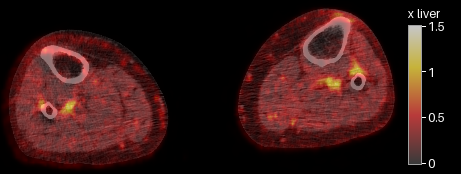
18F-FDG PET/CT, axial view; PET fused with CT.
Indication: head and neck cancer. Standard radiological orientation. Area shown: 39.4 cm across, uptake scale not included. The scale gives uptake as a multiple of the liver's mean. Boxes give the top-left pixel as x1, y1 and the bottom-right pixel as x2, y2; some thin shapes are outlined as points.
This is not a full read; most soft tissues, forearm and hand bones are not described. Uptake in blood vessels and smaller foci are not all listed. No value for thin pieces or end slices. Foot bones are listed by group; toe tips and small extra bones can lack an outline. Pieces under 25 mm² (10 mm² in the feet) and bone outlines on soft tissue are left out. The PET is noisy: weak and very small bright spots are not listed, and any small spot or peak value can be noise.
Lower legs.
Anatomy and uptake:
- Left fibula: x1=350 y1=73 x2=365 y2=90
- Right fibula: x1=40 y1=102 x2=56 y2=118
- Left tibia: x1=303 y1=16 x2=350 y2=66; mean uptake 0.1 times the liver's
- Right tibia: x1=40 y1=45 x2=88 y2=83; mean uptake 0.2 times the liver's